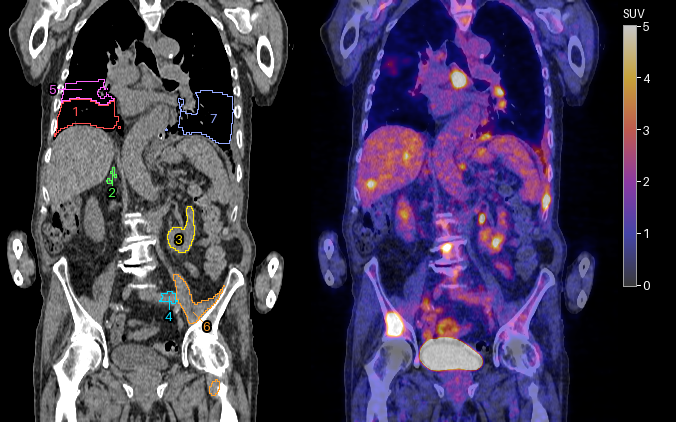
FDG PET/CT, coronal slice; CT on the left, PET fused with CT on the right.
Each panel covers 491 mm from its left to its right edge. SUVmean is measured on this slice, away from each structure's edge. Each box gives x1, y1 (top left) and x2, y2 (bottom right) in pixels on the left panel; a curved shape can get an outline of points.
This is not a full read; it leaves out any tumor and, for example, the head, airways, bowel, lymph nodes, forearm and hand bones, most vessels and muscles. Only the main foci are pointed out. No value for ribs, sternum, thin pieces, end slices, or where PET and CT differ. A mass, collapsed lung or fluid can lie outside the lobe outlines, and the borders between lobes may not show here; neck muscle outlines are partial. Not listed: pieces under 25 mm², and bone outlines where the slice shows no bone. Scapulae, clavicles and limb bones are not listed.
The plane lies in the middle of the trunk.
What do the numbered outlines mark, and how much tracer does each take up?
1: right lower lobe, SUVmean 0.6
2: right adrenal gland
3: left kidney, SUVmean 3.2
4: left iliac or femoral artery
5: right middle lobe, SUVmean 0.7
6: left iliopsoas, SUVmean 1.2
7: left lower lobe, SUVmean 0.6
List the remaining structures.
Left adrenal gland: x1=167 y1=173 x2=180 y2=187
Right kidney: x1=84 y1=199 x2=104 y2=241
Liver: x1=47 y1=126 x2=114 y2=211; SUVmean 2.5 outside the foci
Left upper lobe: x1=161 y1=2 x2=232 y2=95; SUVmean 0.4
Right upper lobe: x1=65 y1=0 x2=142 y2=82; SUVmean 0.6
Spleen: x1=176 y1=135 x2=230 y2=203; SUVmean 2.3
Stomach: x1=159 y1=146 x2=182 y2=164; SUVmean 2.8
Left atrium: x1=120 y1=88 x2=152 y2=113; SUVmean 1.7
Aorta: x1=121 y1=107 x2=166 y2=200 and x1=157 y1=38 x2=178 y2=55 and x1=146 y1=218 x2=158 y2=230; SUVmean 1.9
Right iliac or femoral artery: x1=110 y1=302 x2=124 y2=308
Left iliac or femoral vein: x1=139 y1=289 x2=161 y2=301 and x1=178 y1=317 x2=183 y2=329; SUVmean 2.4
Right iliac or femoral vein: x1=122 y1=287 x2=130 y2=297 and x1=106 y1=313 x2=114 y2=327
Portal and splenic vein: x1=169 y1=171 x2=177 y2=175
Pulmonary artery: x1=110 y1=64 x2=137 y2=83 and x1=161 y1=66 x2=191 y2=95; SUVmean 1.6 away from the focus
Left gluteus medius: x1=235 y1=287 x2=245 y2=344; SUVmean 0.7
Right gluteus medius: x1=41 y1=278 x2=62 y2=355; SUVmean 0.8
Left gluteus minimus: x1=220 y1=300 x2=236 y2=350; SUVmean 0.6
Right gluteus minimus: x1=53 y1=296 x2=72 y2=353; SUVmean 0.7
Right iliopsoas: x1=75 y1=266 x2=111 y2=322; SUVmean 1.2
Left hip bone: outline 231,268 238,270 243,282 231,294 219,317 216,328 217,337 213,342 203,340 193,348 189,348 186,351 187,365 183,365 181,347 185,334 190,326 197,323 204,316 204,313 219,299 220,294 225,290 and x1=157 y1=383 x2=166 y2=397; SUVmean 1.5
Right hip bone: outline 61,257 66,263 67,282 71,292 90,318 101,328 106,347 106,367 102,365 102,356 99,357 96,349 91,344 73,342 71,338 75,331 72,311 63,290 63,285 53,271 53,264 and x1=123 y1=384 x2=132 y2=397; SUVmean 1.1 away from the focus
Vertebrae (parts of six levels): x1=139 y1=0 x2=160 y2=14 and x1=143 y1=13 x2=160 y2=29 and x1=129 y1=212 x2=139 y2=215 and x1=125 y1=219 x2=142 y2=224 and x1=128 y1=236 x2=146 y2=239 and x1=120 y1=240 x2=155 y2=263 and x1=120 y1=264 x2=153 y2=273 and x1=133 y1=285 x2=144 y2=286; SUVmean 2.2 outside the focus
Right ribs: x1=75 y1=21 x2=84 y2=31 and x1=67 y1=51 x2=71 y2=59 and x1=62 y1=69 x2=67 y2=80 and x1=56 y1=86 x2=62 y2=93 and x1=53 y1=99 x2=59 y2=112 and x1=51 y1=120 x2=55 y2=134 and x1=45 y1=148 x2=50 y2=160 and x1=43 y1=188 x2=48 y2=200 and x1=40 y1=206 x2=45 y2=211
Left ribs: x1=211 y1=19 x2=222 y2=29 and x1=225 y1=45 x2=230 y2=55 and x1=231 y1=68 x2=236 y2=80 and x1=234 y1=86 x2=238 y2=97 and x1=235 y1=107 x2=239 y2=117 and x1=237 y1=131 x2=240 y2=147 and x1=237 y1=167 x2=240 y2=181 and x1=231 y1=206 x2=236 y2=220
Increased uptake in or close to the left kidney lies at x1=168 y1=214 x2=173 y2=222 and x1=181 y1=238 x2=189 y2=247; brightest of these: peak above SUV 5, the top of the scale. On PET there is increased uptake at x1=92 y1=214 x2=94 y2=217, in or next to the right kidney (peak SUV 4.1 in this picture).
A focus of increased uptake lies in the chest, near the midline, at x1=140 y1=69 x2=155 y2=85; peak above SUV 5, the top of the scale. There is a focus of increased uptake in the right hip bone (peak above SUV 5, the top of the scale), at x1=75 y1=313 x2=91 y2=335. Focal uptake in the spine, at x1=131 y1=244 x2=139 y2=250: peak above SUV 5, the top of the scale. A focus of increased uptake lies at the edge of the pulmonary artery, at x1=185 y1=88 x2=191 y2=95; peak above SUV 5, the top of the scale. Focal uptake in the liver, at x1=56 y1=180 x2=64 y2=188: peak above SUV 5, the top of the scale. Focal uptake in the liver, at x1=93 y1=152 x2=97 y2=158: peak above SUV 5, the top of the scale.
There is also increased uptake at x1=150 y1=165 x2=151 y2=168 (peak SUV 4.3 in this picture), outside the named organs. Uptake is also increased at x1=108 y1=338 x2=171 y2=370, x1=231 y1=193 x2=238 y2=207 and x1=128 y1=324 x2=131 y2=333 (highest among them: peak above SUV 5, the top of the scale).